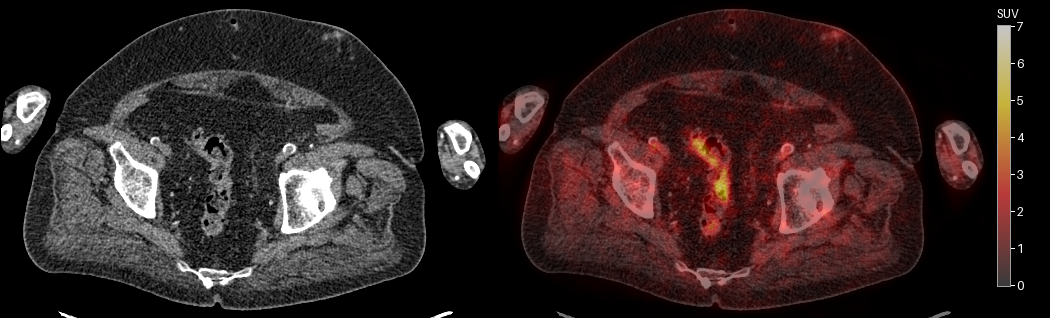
18F-FDG PET/CT, transverse slice; CT on the left, PET fused with CT on the right.
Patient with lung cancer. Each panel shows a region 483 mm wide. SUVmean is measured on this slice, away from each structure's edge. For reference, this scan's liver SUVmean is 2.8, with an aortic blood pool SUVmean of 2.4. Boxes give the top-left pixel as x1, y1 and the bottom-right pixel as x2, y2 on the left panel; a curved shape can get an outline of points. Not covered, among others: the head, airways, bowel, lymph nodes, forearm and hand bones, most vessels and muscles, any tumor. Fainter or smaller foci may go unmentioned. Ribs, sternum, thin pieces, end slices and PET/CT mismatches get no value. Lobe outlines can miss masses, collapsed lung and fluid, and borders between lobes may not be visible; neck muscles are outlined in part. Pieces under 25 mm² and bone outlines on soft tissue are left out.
Pelvis.
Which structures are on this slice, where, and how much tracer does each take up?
| Structure | Location | Uptake |
|---|---|---|
| left external iliac or femoral artery | x1=283 y1=143 x2=296 y2=154 | - |
| right external iliac or femoral artery | x1=151 y1=137 x2=159 y2=145 | - |
| left external iliac or femoral vein | x1=275 y1=152 x2=287 y2=162 | - |
| right external iliac vein | x1=160 y1=143 x2=171 y2=154 | - |
| left gluteus maximus | x1=254 y1=246 x2=394 y2=288 | SUVmean 0.8 |
| right gluteus maximus | x1=47 y1=218 x2=176 y2=281 | SUVmean 0.6 |
| left gluteus medius | x1=326 y1=183 x2=394 y2=250 | SUVmean 1.1 |
| right gluteus medius | x1=58 y1=155 x2=106 y2=227 | SUVmean 1.2 |
| left gluteus minimus | outline 358,175 365,178 365,190 359,202 342,221 315,233 324,217 345,201 349,182 | SUVmean 1.2 |
| right gluteus minimus | outline 89,151 99,152 103,173 128,211 114,207 92,181 84,165 | SUVmean 1.2 |
| left iliopsoas | x1=289 y1=143 x2=353 y2=168 | SUVmean 1.0 |
| right iliopsoas | x1=101 y1=129 x2=159 y2=167 | SUVmean 1.3 |
| left ilium and acetabulum | x1=278 y1=168 x2=334 y2=233 | SUVmean 1.2 |
| right ilium | x1=109 y1=143 x2=157 y2=217 | SUVmean 1.6 |
| sacrum | outline 180,262 187,263 194,271 201,268 226,272 250,268 251,271 247,276 235,276 223,284 220,279 212,279 210,287 206,287 194,271 181,270 177,264 | SUVmean 1.0 |
Further areas of uptake in the abdomen or pelvis: x1=218 y1=181 x2=227 y2=198 and x1=199 y1=144 x2=207 y2=153; highest among them: peak SUV 5.6 in this picture.